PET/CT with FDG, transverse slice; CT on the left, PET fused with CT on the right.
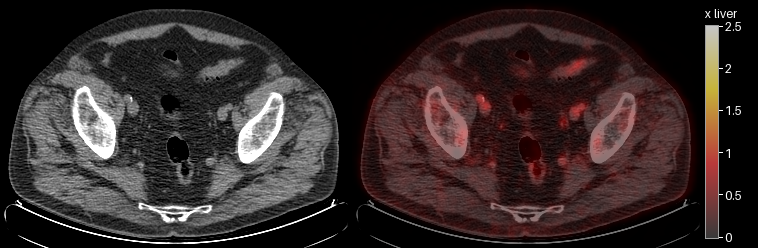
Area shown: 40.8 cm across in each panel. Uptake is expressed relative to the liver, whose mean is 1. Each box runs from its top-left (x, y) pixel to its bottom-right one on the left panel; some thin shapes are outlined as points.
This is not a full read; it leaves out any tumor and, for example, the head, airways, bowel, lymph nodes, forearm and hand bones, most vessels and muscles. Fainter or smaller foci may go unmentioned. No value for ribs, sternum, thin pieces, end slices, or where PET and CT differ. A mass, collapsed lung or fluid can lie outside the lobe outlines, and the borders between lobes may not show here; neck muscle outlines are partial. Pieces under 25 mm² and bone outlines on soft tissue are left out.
Pelvis.
Left iliac artery at (226, 103) to (232, 110). Right iliac artery: (124, 94) to (131, 102). Left iliac vein: (217, 107) to (227, 120). The right iliac vein is at (128, 102) to (137, 115). The left gluteus maximus is at (212, 170) to (313, 219), mean uptake 0.2 times the liver's. Right gluteus maximus, (34, 163) to (139, 220), mean uptake 0.2 times the liver's. The left gluteus medius is at (257, 107) to (327, 172), mean uptake 0.2 times the liver's. The right gluteus medius is at (27, 105) to (67, 164), mean uptake 0.2 times the liver's. Left gluteus minimus outline (295, 101) (307, 107) (305, 114) (294, 134) (274, 154) (266, 156) (267, 150) (283, 129) (289, 109): mean uptake 0.2 times the liver's. The right gluteus minimus is at outline (55, 94) (61, 97) (72, 127) (90, 153) (74, 148) (55, 124) (48, 105), mean uptake 0.2 times the liver's. The left iliopsoas is at outline (281, 77) (289, 79) (290, 88) (283, 92) (272, 92) (247, 122) (242, 126) (234, 125) (231, 117) (233, 109) (261, 82), mean uptake 0.2 times the liver's. Right iliopsoas, (62, 74) to (122, 120), mean uptake 0.2 times the liver's. Left ilium, (238, 93) to (283, 163), mean uptake 0.3 times the liver's. Right ilium (72, 87) to (114, 158): mean uptake 0.3 times the liver's. The sacrum is at (139, 203) to (210, 221).